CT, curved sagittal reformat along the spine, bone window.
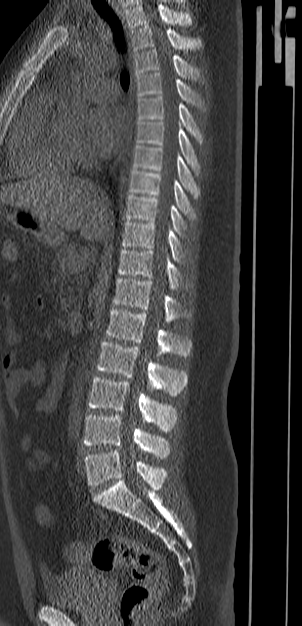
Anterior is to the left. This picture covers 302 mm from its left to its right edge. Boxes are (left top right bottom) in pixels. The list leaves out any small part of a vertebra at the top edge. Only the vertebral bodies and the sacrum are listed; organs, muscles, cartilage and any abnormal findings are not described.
The vertebral bodies shown are:
T1: (126 7 146 25)
T2: (132 27 152 48)
T3: (135 52 157 72)
T4: (138 75 160 93)
T5: (138 98 162 119)
T6: (137 122 162 142)
T7: (135 148 161 168)
T8: (131 171 159 193)
T9: (126 197 155 219)
T10: (123 223 153 245)
T11: (119 251 152 275)
T12: (114 279 150 308)
L1: (108 312 144 340)
L2: (98 342 137 374)
L3: (89 380 126 409)
L4: (84 415 119 444)
L5: (85 453 119 484)
Sacrum and coccyx: (95 481 194 611)